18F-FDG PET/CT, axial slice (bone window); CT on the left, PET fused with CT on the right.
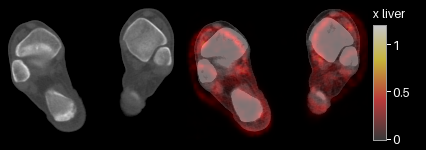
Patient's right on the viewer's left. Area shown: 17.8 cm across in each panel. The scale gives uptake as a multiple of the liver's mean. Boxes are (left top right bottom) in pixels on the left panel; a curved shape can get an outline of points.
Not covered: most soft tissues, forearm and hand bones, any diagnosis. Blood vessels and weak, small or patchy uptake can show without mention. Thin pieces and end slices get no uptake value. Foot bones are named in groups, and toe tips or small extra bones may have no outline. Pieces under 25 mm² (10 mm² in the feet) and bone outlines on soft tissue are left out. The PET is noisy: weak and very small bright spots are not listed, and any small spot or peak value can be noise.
The slice passes through the ankles or feet.
| Structure | Location | Uptake |
|---|---|---|
| left fibula | (153 46 171 66) | mean uptake 0.1 times the liver's |
| right fibula | (11 58 31 82) | mean uptake 0.1 times the liver's |
| left tibia | (123 18 166 61) | mean uptake 0.1 times the liver's |
| right tibia | (15 28 60 58) | mean uptake 0.1 times the liver's |
| left tarsal bones | (130 92 138 99) | - |
| right tarsal bones | (45 88 75 121) and (25 53 52 73) | mean uptake 0.1 times the liver's |